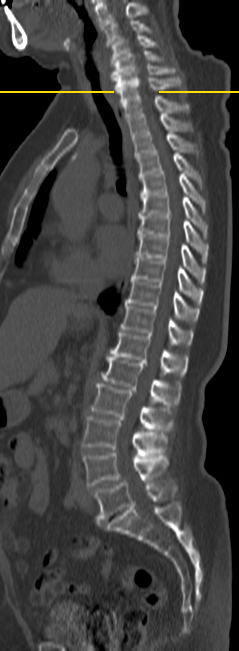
The yellow line on this side view shows where the following axial slice lies.
The line runs through the body of C7.
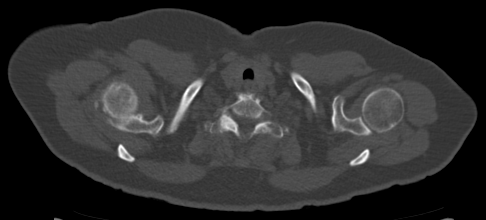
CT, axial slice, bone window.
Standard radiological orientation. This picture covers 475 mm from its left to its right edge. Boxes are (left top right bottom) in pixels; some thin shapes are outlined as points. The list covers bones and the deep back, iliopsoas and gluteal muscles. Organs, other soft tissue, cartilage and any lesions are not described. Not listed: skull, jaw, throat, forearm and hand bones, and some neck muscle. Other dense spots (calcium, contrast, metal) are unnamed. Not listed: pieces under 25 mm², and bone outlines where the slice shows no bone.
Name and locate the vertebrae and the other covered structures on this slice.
Anatomy:
- C7 vertebra: (215 99 264 141)
- Part of T1: (261 121 281 137) and (210 119 223 132)
- Left clavicle: outline 291,72 299,74 310,86 316,102 315,112 308,99 294,83
- Right clavicle: outline 199,78 203,80 201,85 175,129 168,132 167,129 186,90
- Left humerus: (361 87 403 134)
- Right humerus: (100 81 139 113)
- Left scapula: (332 98 374 135) and (350 149 370 165)
- Right scapula: (105 112 163 135) and (117 144 133 161)
- Left deep back muscles (part): (249 135 275 164)
- Right deep back muscles (part): (209 133 235 160)